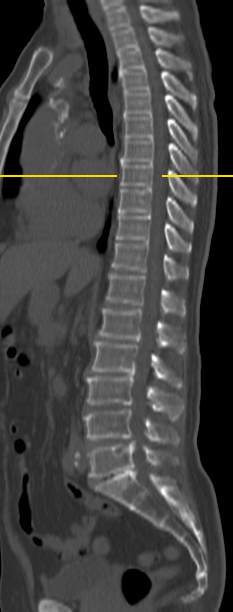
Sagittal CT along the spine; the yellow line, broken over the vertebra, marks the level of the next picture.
Level: T8.
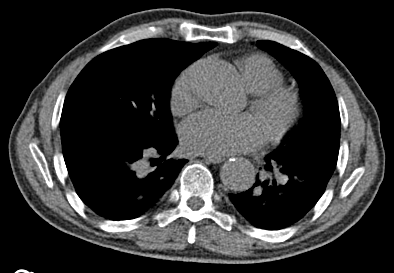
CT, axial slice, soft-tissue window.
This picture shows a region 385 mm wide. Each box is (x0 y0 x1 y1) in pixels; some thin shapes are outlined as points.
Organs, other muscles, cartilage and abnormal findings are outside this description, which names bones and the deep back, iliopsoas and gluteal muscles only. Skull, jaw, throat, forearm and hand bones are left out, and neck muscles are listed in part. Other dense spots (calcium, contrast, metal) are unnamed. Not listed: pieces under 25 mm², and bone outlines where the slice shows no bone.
Part of T7: (188 225 195 243). T8 vertebra at (157 164 230 229). Left 4th rib at (291 40 312 56). The left 5th rib is at (339 99 347 127). The left 6th rib is at (337 145 347 176). Left 7th rib: (313 191 332 220). Left 8th rib at (242 228 293 241) and (229 215 235 222). Right 4th rib: (100 36 127 50). The right 5th rib is at (52 94 62 129). The right 6th rib is at (54 156 67 184). Right 7th rib at (68 193 85 217). The right 8th rib is at (102 218 141 230) and (170 190 177 201). Sternum at (186 24 231 42). The left scapula is at (341 168 363 197). The right scapula is at outline 30,144 34,144 44,157 52,183 51,187 47,184 33,157. Left deep back muscles: (199 222 245 249). The right deep back muscles are at (140 221 187 244).